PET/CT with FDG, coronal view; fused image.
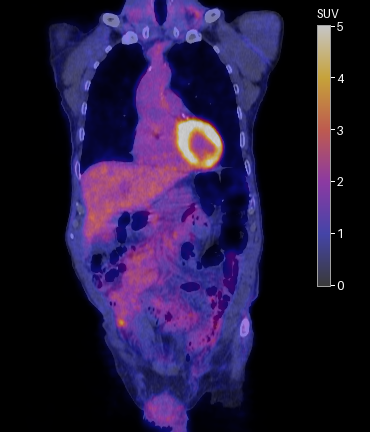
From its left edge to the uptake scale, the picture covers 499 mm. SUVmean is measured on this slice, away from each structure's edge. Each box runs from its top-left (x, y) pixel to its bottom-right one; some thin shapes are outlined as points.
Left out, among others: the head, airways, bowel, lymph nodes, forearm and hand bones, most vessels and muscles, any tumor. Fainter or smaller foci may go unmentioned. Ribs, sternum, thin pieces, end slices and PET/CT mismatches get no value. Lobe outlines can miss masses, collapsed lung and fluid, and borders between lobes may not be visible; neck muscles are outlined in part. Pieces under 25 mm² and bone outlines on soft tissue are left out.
The plane lies in the front part of the trunk.
Structures:
Gallbladder: (91, 232) to (114, 252); SUVmean 1.5
Liver: (79, 162) to (184, 255); SUVmean 2.4
Right middle lobe: (80, 125) to (135, 171); SUVmean 0.6
Left upper lobe: (169, 40) to (243, 171); SUVmean 0.4
Right upper lobe: (84, 44) to (145, 136); SUVmean 0.3
Pancreas: (152, 190) to (192, 215); SUVmean 1.6
Stomach: (196, 227) to (203, 231)
Left thyroid lobe: (162, 7) to (175, 27)
Right thyroid lobe: (147, 5) to (158, 27)
Myocardium: outline (188, 119) (205, 121) (218, 133) (222, 144) (222, 152) (220, 159) (210, 168) (193, 168) (175, 150) (171, 137) (178, 134) (180, 121) (187, 121); SUVmean 4.7
Right atrium: (131, 121) to (157, 162); SUVmean 1.8
Left ventricle: (182, 126) to (217, 162) and (172, 126) to (178, 134); SUVmean 3.1
Right ventricle: (151, 137) to (191, 169); SUVmean 2.1
Aorta: (136, 65) to (170, 131); SUVmean 1.8
Portal and splenic vein: (167, 204) to (174, 208)
Pulmonary artery: (163, 93) to (181, 115); SUVmean 1.8
Left ilium: (240, 320) to (248, 336)
Left clavicle: (205, 9) to (218, 22) and (174, 28) to (178, 36); SUVmean 0.6
Right clavicle: (103, 14) to (118, 25) and (142, 26) to (148, 38); SUVmean 0.5
Right ribs: (122, 33) to (136, 45) and (105, 46) to (111, 52) and (94, 61) to (98, 69) and (85, 81) to (89, 90) and (82, 104) to (86, 115) and (79, 128) to (83, 141) and (75, 162) to (79, 178)
Left ribs: (186, 32) to (200, 43) and (213, 47) to (218, 53) and (226, 65) to (231, 73) and (233, 84) to (238, 94) and (236, 107) to (241, 118) and (239, 133) to (243, 147) and (244, 162) to (249, 175) and (249, 198) to (254, 210)